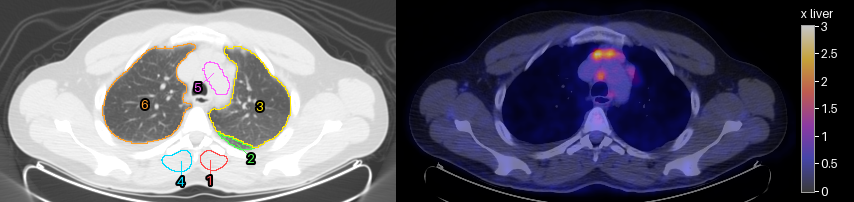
FDG PET/CT, transverse slice (lung window); CT on the left, PET fused with CT on the right.
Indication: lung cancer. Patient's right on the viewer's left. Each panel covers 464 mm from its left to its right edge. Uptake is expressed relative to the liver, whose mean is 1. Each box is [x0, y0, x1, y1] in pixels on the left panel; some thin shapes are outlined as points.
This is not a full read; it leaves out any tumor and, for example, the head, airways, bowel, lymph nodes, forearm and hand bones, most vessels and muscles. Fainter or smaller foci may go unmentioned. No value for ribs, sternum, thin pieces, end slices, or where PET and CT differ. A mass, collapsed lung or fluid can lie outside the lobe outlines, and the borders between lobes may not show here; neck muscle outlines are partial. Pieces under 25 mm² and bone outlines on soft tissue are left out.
Thoracic level.
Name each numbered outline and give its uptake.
1: left deep back muscles, mean uptake 0.3 times the liver's
2: left lower lobe
3: left upper lobe, mean uptake 0.3 times the liver's
4: right deep back muscles, mean uptake 0.3 times the liver's
5: aorta
6: right upper lobe, mean uptake 0.3 times the liver's
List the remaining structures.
Left scapula: outline 329,120 339,121 339,128 326,132 306,150 298,161 298,173 288,175 278,168 264,172 270,161 312,143; mean uptake 0.4 times the liver's
Right scapula: outline 57,120 67,121 73,135 83,145 123,161 129,172 116,167 105,174 97,173 96,158 67,131 59,130 55,124; mean uptake 0.4 times the liver's
Sternum: [172, 26, 224, 45]
Vertebrae (parts of two levels): [185, 108, 208, 132] and [167, 136, 191, 154] and [199, 137, 210, 146] and [212, 145, 223, 154] and [193, 153, 197, 160]; mean uptake 0.8 times the liver's
Right ribs: [126, 46, 146, 68] and [95, 87, 104, 108] and [96, 122, 112, 144] and outline 182,129 182,135 164,151 144,158 133,157 133,154 142,153 161,145
Left ribs: [256, 50, 273, 73] and [291, 91, 298, 114] and [273, 129, 291, 149] and outline 210,130 215,137 228,146 252,157 244,158 230,154 209,135
Focal uptake in the chest, near the midline, next to the right upper lobe, at [192, 49, 219, 60]: peak uptake 2.8 times the liver's mean. A focus of increased uptake lies in the chest, near the midline, next to the aorta, at [197, 72, 202, 79]; peak uptake 1.8 times the liver's mean.